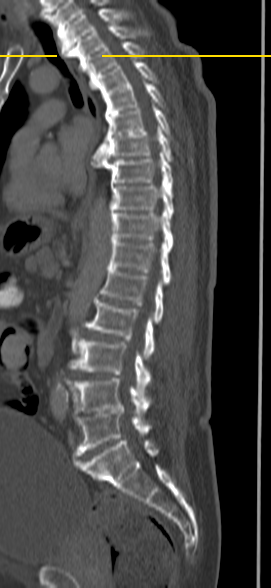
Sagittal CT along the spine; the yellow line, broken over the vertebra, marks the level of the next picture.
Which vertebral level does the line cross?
The line crosses the T3 vertebral body.
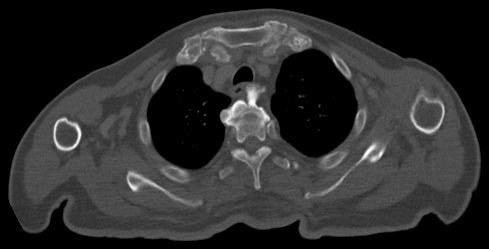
CT, axial slice, bone window.
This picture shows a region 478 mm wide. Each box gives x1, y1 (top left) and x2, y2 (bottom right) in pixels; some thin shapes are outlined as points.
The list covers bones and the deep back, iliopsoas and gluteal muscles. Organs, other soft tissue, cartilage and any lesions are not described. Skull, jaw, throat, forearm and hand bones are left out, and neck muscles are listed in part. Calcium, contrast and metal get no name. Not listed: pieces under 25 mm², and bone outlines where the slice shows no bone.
On this slice:
- T3 vertebra: x1=224 y1=87 x2=269 y2=120
- Part of T4: x1=224 y1=118 x2=264 y2=142 and outline 264,147 269,147 270,151 258,167 260,187 256,188 255,175 251,167 231,152 243,149 248,155 254,155
- Part of T5: x1=273 y1=158 x2=289 y2=168 and x1=221 y1=167 x2=230 y2=177
- Left 1st rib: x1=291 y1=34 x2=310 y2=51
- Left 2nd rib: x1=332 y1=54 x2=351 y2=79
- Left 3rd rib: x1=355 y1=109 x2=364 y2=133
- Left 4th rib: x1=319 y1=152 x2=346 y2=168 and x1=268 y1=122 x2=277 y2=137
- Right 1st rib: x1=176 y1=38 x2=200 y2=63
- Right 2nd rib: x1=151 y1=71 x2=164 y2=91
- Right 3rd rib: x1=139 y1=120 x2=150 y2=143
- Right 4th rib: x1=161 y1=166 x2=190 y2=182
- Sternum: x1=209 y1=21 x2=274 y2=47
- Left clavicle: x1=264 y1=40 x2=279 y2=54
- Right clavicle: x1=209 y1=41 x2=229 y2=61
- Left humerus: x1=409 y1=87 x2=444 y2=134
- Right humerus: x1=53 y1=117 x2=81 y2=151
- Left scapula: outline 378,137 382,137 386,144 374,163 360,163 330,192 306,198 307,192 314,194 334,184
- Right scapula: outline 130,168 175,196 192,199 198,205 191,206 174,200 150,186 134,192 126,178
- Left deep back muscles: x1=261 y1=161 x2=289 y2=187
- Right deep back muscles: x1=221 y1=164 x2=250 y2=191